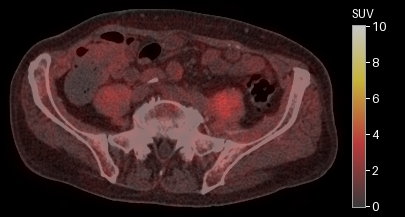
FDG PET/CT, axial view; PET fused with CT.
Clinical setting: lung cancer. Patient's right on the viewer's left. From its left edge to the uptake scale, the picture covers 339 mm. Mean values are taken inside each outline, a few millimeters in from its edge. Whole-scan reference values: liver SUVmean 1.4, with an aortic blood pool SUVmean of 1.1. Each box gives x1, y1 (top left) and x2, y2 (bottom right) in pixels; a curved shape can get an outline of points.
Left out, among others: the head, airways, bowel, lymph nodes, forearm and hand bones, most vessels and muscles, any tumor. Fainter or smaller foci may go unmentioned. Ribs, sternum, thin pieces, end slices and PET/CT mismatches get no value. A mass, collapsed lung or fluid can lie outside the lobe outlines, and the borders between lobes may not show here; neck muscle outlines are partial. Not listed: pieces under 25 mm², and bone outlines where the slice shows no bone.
Pelvic level.
On this slice:
Left iliac artery: x1=193 y1=91 x2=210 y2=108
Right iliac artery: x1=140 y1=68 x2=162 y2=82; SUVmean 1.4, similar to the liver
Left iliac vein: outline 165,85 178,86 186,93 192,94 206,109 209,109 209,113 205,115 190,102 163,95 162,86; SUVmean 1.1, below the liver
Right common iliac vein: x1=133 y1=85 x2=149 y2=101
Left deep back muscles: x1=165 y1=163 x2=198 y2=192; SUVmean 0.7
Right deep back muscles: x1=122 y1=157 x2=158 y2=189; SUVmean 0.7
Left gluteus maximus: x1=226 y1=173 x2=269 y2=190; SUVmean 0.8
Right gluteus maximus: x1=88 y1=174 x2=96 y2=178
Left gluteus medius: outline 311,99 319,108 319,132 306,155 233,175 234,168 246,157 289,134 299,124; SUVmean 1.0
Right gluteus medius: outline 26,102 32,103 49,122 87,148 95,159 95,167 89,167 62,148 40,139 26,122; SUVmean 0.8
Left iliopsoas: x1=211 y1=83 x2=290 y2=139; SUVmean 2.3
Right psoas: x1=94 y1=85 x2=130 y2=118; SUVmean 2.0
Right iliacus: x1=56 y1=97 x2=96 y2=130
Left ilium: outline 294,68 306,69 309,84 304,88 292,124 237,159 225,173 222,184 202,193 203,176 219,158 226,140 253,142 279,124 290,99; SUVmean 1.4
Right ilium: outline 43,53 50,56 48,88 53,102 80,131 104,134 107,152 118,168 115,182 102,175 93,151 49,118 34,101 28,69 31,62; SUVmean 1.3
Sacrum: x1=108 y1=125 x2=222 y2=156; SUVmean 1.1
Vertebra: x1=134 y1=97 x2=201 y2=125 and x1=142 y1=146 x2=149 y2=158; SUVmean 1.2